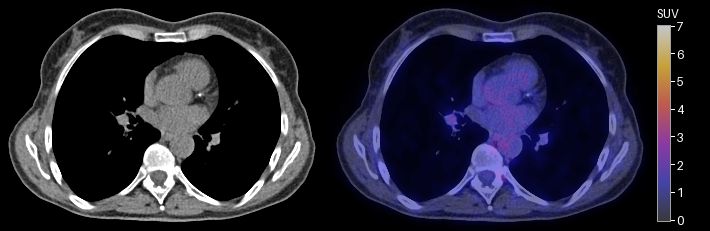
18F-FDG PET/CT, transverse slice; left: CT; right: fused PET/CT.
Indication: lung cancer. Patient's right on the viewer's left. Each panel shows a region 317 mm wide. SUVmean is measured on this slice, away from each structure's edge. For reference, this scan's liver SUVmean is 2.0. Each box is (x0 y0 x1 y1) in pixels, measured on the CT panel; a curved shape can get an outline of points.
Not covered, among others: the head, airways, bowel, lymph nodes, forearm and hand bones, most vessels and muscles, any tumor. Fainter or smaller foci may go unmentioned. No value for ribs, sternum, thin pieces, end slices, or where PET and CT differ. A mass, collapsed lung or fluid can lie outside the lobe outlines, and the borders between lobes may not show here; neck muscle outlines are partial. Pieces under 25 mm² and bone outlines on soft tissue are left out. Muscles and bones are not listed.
Chest.
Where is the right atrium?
At (143 71 154 97).
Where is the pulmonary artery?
At (215 138 219 143).
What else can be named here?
Right ventricle: (176 58 209 87); SUVmean 1.5, below the liver
Left upper lobe: (180 36 279 135); SUVmean 0.3, well below the liver
Left lower lobe: (181 127 279 200); SUVmean 0.5, well below the liver
Right middle lobe: (55 67 143 120); SUVmean 0.4, well below the liver
Right upper lobe: (70 36 182 78); SUVmean 0.3, well below the liver
Aorta: (155 75 189 104) and (170 135 194 158); SUVmean 1.7, similar to the liver
Left atrium: (153 105 202 130); SUVmean 1.6, below the liver
Right lower lobe: (52 115 159 200); SUVmean 0.4, well below the liver